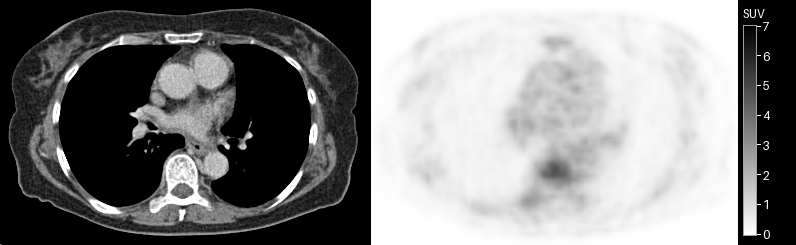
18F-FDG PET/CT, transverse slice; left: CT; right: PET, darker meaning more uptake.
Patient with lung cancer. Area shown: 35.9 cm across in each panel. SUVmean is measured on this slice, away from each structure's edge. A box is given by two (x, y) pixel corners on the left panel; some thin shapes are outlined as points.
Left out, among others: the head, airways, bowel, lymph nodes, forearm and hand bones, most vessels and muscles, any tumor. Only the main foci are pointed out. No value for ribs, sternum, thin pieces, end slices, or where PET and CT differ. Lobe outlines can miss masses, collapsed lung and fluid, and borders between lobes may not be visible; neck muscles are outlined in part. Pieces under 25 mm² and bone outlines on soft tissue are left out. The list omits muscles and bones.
The slice passes through the chest.
Lower lobe of the left lung, (212, 119)-(310, 205), mean SUV 0.4. The lower lobe of the right lung is at (65, 132)-(184, 205), mean SUV 0.4. Middle lobe of the right lung, (60, 69)-(148, 141), mean SUV 0.3. Upper lobe of the left lung (222, 45)-(308, 136): mean SUV 0.4. Upper lobe of the right lung, (75, 46)-(177, 84) and (61, 137)-(76, 148), mean SUV 0.3. The left atrium is at (169, 106)-(214, 133), mean SUV 1.6. Aorta, (158, 63)-(194, 98) and (203, 151)-(228, 178), mean SUV 1.5. Pulmonary trunk, (194, 52)-(228, 87), mean SUV 1.4.